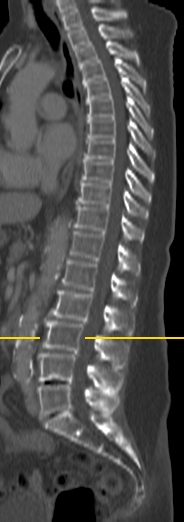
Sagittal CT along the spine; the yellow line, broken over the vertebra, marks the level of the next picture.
Level: L3.
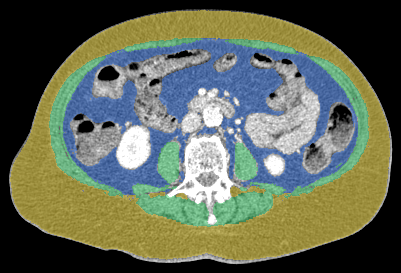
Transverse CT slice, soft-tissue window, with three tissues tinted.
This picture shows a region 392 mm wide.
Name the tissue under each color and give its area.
Blue: visceral fat, 155 cm²
Green: skeletal muscle, 93 cm²
Yellow: subcutaneous fat, 286 cm²